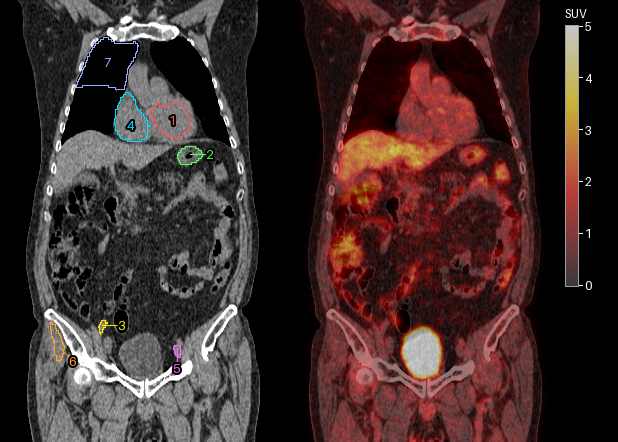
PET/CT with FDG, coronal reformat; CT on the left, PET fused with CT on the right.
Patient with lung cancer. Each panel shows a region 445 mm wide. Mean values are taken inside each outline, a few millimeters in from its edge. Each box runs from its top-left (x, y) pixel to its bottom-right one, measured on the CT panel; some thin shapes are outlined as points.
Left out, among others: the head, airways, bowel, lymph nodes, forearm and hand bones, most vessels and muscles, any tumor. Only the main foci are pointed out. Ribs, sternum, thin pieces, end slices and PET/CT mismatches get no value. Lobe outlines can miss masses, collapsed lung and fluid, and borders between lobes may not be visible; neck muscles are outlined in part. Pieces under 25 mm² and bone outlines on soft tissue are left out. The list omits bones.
The plane lies in the middle of the trunk.
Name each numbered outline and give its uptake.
1: left ventricle, SUVmean 1.4
2: stomach, SUVmean 1.9
3: right iliac artery
4: right atrium, SUVmean 1.2
5: left external iliac or femoral vein
6: right gluteus minimus, SUVmean 0.8
7: right upper lobe, SUVmean 0.4
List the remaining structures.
Urinary bladder: (119, 333) to (160, 379); peak above SUV 5, the top of the scale
Gallbladder: (71, 172) to (91, 184); SUVmean 1.5
Liver: (53, 131) to (168, 192); SUVmean 2.6
Left lower lobe: (211, 137) to (229, 145)
Right lower lobe: (61, 99) to (112, 143); SUVmean 0.5
Right middle lobe: (75, 86) to (123, 123); SUVmean 0.5
Left upper lobe: (150, 37) to (227, 138); SUVmean 0.3
Pancreas: (159, 172) to (182, 192) and (122, 197) to (135, 216); SUVmean 1.0
Myocardium: outline (164, 96) (184, 97) (189, 101) (193, 109) (196, 130) (190, 138) (180, 143) (170, 143) (169, 141) (155, 138) (150, 130) (150, 120) (148, 119) (150, 116) (164, 135) (175, 139) (185, 135) (191, 126) (185, 105) (179, 100) (174, 100) (166, 106) (161, 106) (159, 99); SUVmean 1.4
Right ventricle: (148, 127) to (151, 136)
Aorta: (128, 64) to (154, 108); SUVmean 1.6
Left iliac artery: (177, 339) to (182, 345)
Right iliac vein: (103, 337) to (111, 353); SUVmean 0.8
Portal and splenic vein: (115, 180) to (137, 198) and (109, 163) to (113, 171) and (157, 195) to (163, 199); SUVmean 1.2
Main pulmonary artery: (150, 77) to (166, 96); SUVmean 1.5
Right gluteus medius: (38, 335) to (51, 364)
Left gluteus minimus: (218, 320) to (234, 351); SUVmean 0.7
Left iliopsoas: outline (216, 313) (220, 314) (203, 335) (199, 346) (198, 355) (203, 363) (205, 372) (212, 373) (215, 371) (217, 373) (217, 387) (212, 392) (205, 392) (197, 383) (193, 360) (183, 357) (181, 350) (187, 335); SUVmean 0.8
Right iliopsoas: (67, 320) to (102, 357) and (68, 388) to (85, 404); SUVmean 0.9